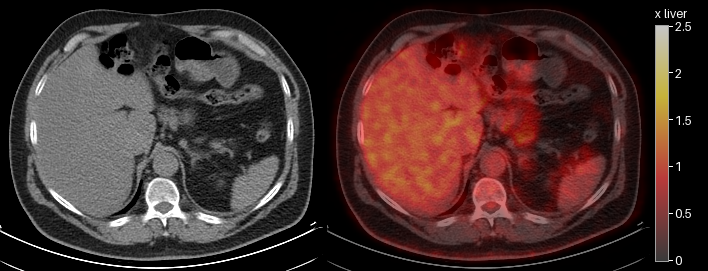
PET/CT with FDG, transverse slice; CT on the left, PET fused with CT on the right.
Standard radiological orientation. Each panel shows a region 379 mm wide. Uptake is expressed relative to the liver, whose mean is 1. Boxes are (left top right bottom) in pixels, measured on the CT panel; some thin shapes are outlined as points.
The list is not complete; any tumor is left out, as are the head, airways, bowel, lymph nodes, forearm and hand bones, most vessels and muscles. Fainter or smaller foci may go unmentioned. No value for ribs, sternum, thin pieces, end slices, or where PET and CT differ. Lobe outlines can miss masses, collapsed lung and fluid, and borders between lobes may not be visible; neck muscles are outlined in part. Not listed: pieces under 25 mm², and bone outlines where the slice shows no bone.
Abdomen.
[{"structure": "left adrenal gland", "location": "(187 150 201 166)"}, {"structure": "liver", "location": "(37 44 155 213)", "uptake": "mean uptake on this slice 1.0 times the whole liver's mean"}, {"structure": "right lower lobe", "location": "(119 189 139 212)"}, {"structure": "pancreas", "location": "(160 109 177 125)"}, {"structure": "spleen", "location": "(230 156 277 210)", "uptake": "mean uptake 0.6 times the liver's"}, {"structure": "stomach", "location": "(174 36 214 80) and (182 108 195 123)", "uptake": "mean uptake 0.4 times the liver's"}, {"structure": "aorta", "location": "(152 152 178 175)", "uptake": "mean uptake 0.7 times the liver's"}, {"structure": "inferior vena cava", "location": "(128 140 144 155)"}, {"structure": "portal and splenic vein", "location": "(211 143 232 153) and (119 111 126 115)"}, {"structure": "left deep back muscles", "location": "(169 220 218 240)", "uptake": "mean uptake 0.3 times the liver's"}, {"structure": "right deep back muscles", "location": "(108 221 160 241)", "uptake": "mean uptake 0.3 times the liver's"}, {"structure": "vertebra", "location": "(142 178 186 225)", "uptake": "mean uptake 0.8 times the liver's"}, {"structure": "right ribs", "location": "(36 76 45 95) and (31 122 36 143) and (50 190 81 215) and (110 217 128 225)"}, {"structure": "left ribs", "location": "(282 78 289 95) and (288 120 292 141) and (254 184 280 209) and (197 213 223 223)"}]